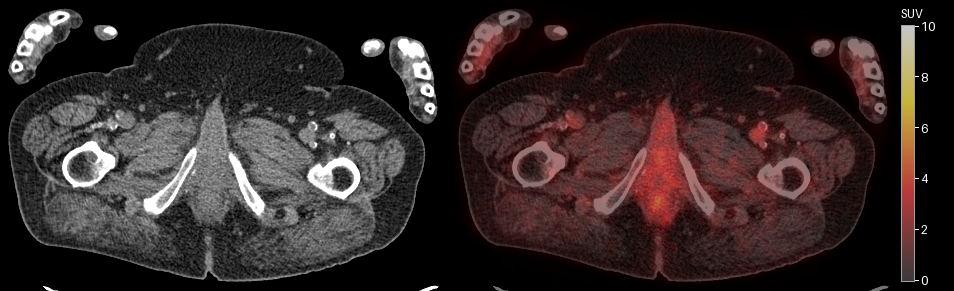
18F-FDG PET/CT, axial slice; CT on the left, PET fused with CT on the right.
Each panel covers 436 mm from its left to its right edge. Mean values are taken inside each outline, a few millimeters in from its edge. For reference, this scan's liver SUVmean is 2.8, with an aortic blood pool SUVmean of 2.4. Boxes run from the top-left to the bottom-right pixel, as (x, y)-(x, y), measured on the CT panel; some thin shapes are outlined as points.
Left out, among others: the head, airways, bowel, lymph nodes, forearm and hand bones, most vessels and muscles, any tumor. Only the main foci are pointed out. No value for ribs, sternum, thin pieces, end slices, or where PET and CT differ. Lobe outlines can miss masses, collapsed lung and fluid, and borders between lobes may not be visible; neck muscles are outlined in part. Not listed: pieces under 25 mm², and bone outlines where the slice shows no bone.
The slice passes through the pelvis.
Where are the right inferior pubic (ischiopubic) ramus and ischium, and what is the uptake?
Outline (194, 147) (195, 159) (175, 197) (161, 213) (146, 211) (143, 206) (146, 198) (164, 189) (176, 177) (189, 150); SUVmean about 1.1.
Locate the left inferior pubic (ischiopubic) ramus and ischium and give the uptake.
Outline (229, 152) (235, 155) (248, 183) (264, 203) (261, 216) (246, 203) (229, 162); SUVmean about 1.1.
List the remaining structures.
Left gluteus maximus: (240, 210)-(367, 263); SUVmean about 0.7
Left femur: (308, 157)-(359, 198); SUVmean about 1.0
Right iliopsoas: (96, 135)-(102, 142)
Right femur: (62, 141)-(114, 186); SUVmean about 0.9
Right gluteus maximus: (49, 193)-(172, 254); SUVmean about 0.9
There is increased uptake outside the named organs at (203, 197)-(210, 207) (peak SUV 4.8 in this picture).